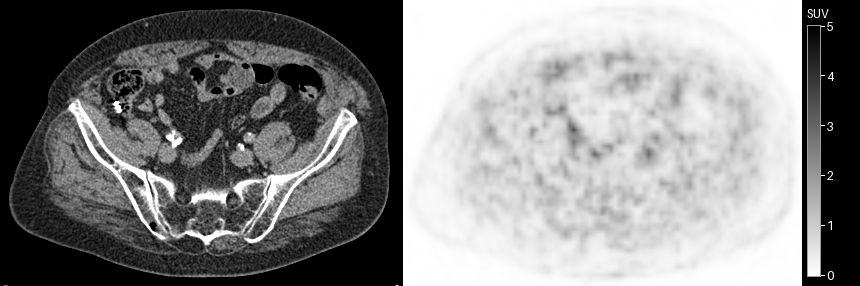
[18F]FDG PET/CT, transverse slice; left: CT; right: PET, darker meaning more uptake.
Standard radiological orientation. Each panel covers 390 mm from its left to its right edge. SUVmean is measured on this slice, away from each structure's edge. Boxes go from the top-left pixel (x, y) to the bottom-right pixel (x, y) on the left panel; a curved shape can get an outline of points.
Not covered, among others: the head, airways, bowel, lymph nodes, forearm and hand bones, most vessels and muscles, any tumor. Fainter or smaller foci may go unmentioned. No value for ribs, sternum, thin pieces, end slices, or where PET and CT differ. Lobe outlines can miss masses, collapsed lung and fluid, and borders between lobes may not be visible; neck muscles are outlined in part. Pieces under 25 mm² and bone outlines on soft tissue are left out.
The slice passes through the pelvis.
On this slice:
- Left iliac artery: (245, 132) to (255, 142)
- Right iliac artery: (166, 131) to (181, 145)
- Left iliac vein: (232, 149) to (253, 165); mean SUV 2.0
- Right iliac vein: (159, 144) to (176, 162); mean SUV 1.4
- Left paraspinal muscles: (216, 238) to (236, 251)
- Right paraspinal muscles: (176, 240) to (198, 254); mean SUV 0.5
- Left gluteus maximus: (271, 209) to (338, 245); mean SUV 0.6
- Right gluteus maximus: outline (54, 194) (67, 195) (135, 221) (147, 232) (150, 247) (134, 247) (68, 216) (55, 205); mean SUV 0.6
- Left gluteus medius: outline (353, 137) (361, 144) (355, 190) (295, 216) (282, 216) (286, 203) (300, 187) (332, 169) (342, 159) (346, 143); mean SUV 0.8
- Right gluteus medius: (51, 131) to (127, 206); mean SUV 0.7
- Right gluteus minimus: outline (68, 118) (78, 129) (82, 142) (111, 177) (97, 173) (80, 159) (63, 133) (63, 121); mean SUV 0.7
- Left iliopsoas muscle: (252, 115) to (335, 173); mean SUV 0.9
- Right iliopsoas muscle: (89, 109) to (159, 165); mean SUV 0.8
- Left iliac bone: outline (342, 107) (352, 112) (356, 122) (348, 129) (333, 156) (293, 187) (273, 227) (261, 239) (255, 242) (246, 240) (252, 223) (265, 205) (271, 183) (269, 178) (292, 174) (310, 163) (333, 134); mean SUV 1.0
- Right iliac bone: outline (75, 100) (79, 101) (105, 145) (126, 163) (144, 171) (161, 237) (152, 233) (140, 219) (119, 178) (89, 150) (77, 118) (69, 110) (69, 104); mean SUV 1.1
- Sacrum: (148, 175) to (268, 245); mean SUV 0.9